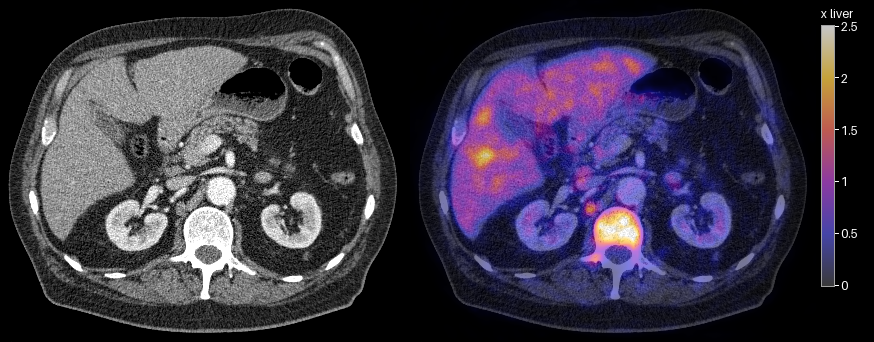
FDG PET/CT, transverse slice; left: CT; right: fused PET/CT.
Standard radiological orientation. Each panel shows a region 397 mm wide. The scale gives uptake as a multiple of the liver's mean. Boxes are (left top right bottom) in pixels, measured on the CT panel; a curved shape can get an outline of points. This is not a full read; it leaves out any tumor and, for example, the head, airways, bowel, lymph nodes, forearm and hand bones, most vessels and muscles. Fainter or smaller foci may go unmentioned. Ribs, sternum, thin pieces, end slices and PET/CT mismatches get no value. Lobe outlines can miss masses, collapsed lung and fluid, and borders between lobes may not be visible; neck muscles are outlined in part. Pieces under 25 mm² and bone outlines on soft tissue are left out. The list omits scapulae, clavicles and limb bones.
Abdominal level.
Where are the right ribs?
At (42 127 54 143) and (30 190 37 213) and (64 255 81 270) and (106 274 123 277).
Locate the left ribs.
At (350 124 362 142) and (366 195 372 217) and (327 254 343 268) and (284 275 302 280).
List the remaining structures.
Aorta: (207 177 235 205); mean uptake 0.6 times the liver's
Left adrenal gland: (255 170 269 182)
Portal and splenic vein: (201 134 222 153)
Left deep back muscles: (213 272 283 305); mean uptake 0.2 times the liver's
Gallbladder: (92 104 121 139); mean uptake 0.6 times the liver's
Inferior vena cava: (166 175 192 189)
Right psoas: (175 232 180 248)
Vertebra: outline 199,207 214,207 229,218 232,227 229,251 252,272 224,263 209,277 206,299 201,297 203,269 193,266 191,260 173,259 186,251 184,224; mean uptake 2.1 times the liver's
Liver: outline 204,45 239,52 247,61 242,68 209,89 185,113 169,117 155,115 143,123 134,123 115,118 98,103 91,104 95,123 123,154 135,179 128,188 94,202 76,219 66,238 57,238 42,209 40,179 44,157 57,134 59,116 69,93 88,72 110,58 124,58 127,75 135,86 135,63 164,51; mean uptake on this slice 1.0 times the whole liver's mean away from the focus
Right kidney: (106 200 166 249); mean uptake 0.6 times the liver's
Right deep back muscles: (121 269 198 302); mean uptake 0.2 times the liver's
Pancreas: (181 115 257 165) and (269 158 278 165) and (286 164 292 171); mean uptake 0.5 times the liver's
Left kidney: (261 192 320 248); mean uptake 0.6 times the liver's
Stomach: (161 66 286 133); mean uptake 0.3 times the liver's
Focal uptake in the liver, at (70 151 80 159): peak uptake 2.3 times the liver's mean.